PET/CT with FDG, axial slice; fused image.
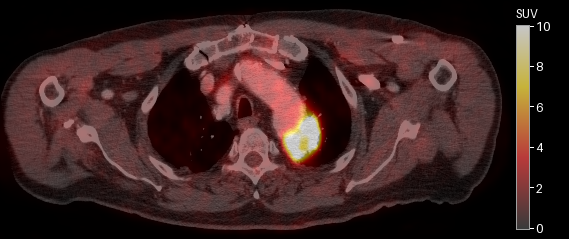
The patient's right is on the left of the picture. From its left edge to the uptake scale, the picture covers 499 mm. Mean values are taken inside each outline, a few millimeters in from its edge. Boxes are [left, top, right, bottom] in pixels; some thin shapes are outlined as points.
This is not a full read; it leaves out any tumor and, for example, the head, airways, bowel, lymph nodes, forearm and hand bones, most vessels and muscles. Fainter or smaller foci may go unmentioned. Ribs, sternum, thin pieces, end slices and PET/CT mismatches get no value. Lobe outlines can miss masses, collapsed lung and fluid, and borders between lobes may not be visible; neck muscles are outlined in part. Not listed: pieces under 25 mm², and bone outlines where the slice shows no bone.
Thoracic level.
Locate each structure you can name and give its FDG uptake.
Anatomy and uptake:
- Upper lobe of the left lung: [300, 59, 350, 167]; mean SUV 0.6
- Upper lobe of the right lung: [147, 70, 236, 172]; mean SUV 0.7
- Aorta: [244, 63, 303, 136]; mean SUV 2.8
- Left paraspinal muscles: [261, 173, 296, 199]; mean SUV 1.0
- Right paraspinal muscles: [212, 173, 250, 199]; mean SUV 1.1
- Left humerus: [429, 59, 456, 90]; mean SUV 0.6
- Right humerus: [39, 76, 63, 106]; mean SUV 1.0
- Left scapula: outline 406,119 418,123 414,137 400,140 391,158 380,170 367,181 347,190 351,181 360,181 369,176 390,155 400,126
- Right scapula: outline 74,118 94,128 107,156 124,171 144,177 162,189 149,186 146,180 135,180 126,175 105,157 96,143 84,142 74,124 65,125; mean SUV 1.3
- Sternum: [215, 24, 278, 56]
- Vertebra: outline 252,128 267,137 267,158 276,165 274,169 266,170 256,184 240,170 224,169 238,161 238,143 241,136
- Right ribs: [186, 43, 205, 69] and [141, 85, 157, 110] and [230, 144, 236, 156] and [149, 156, 177, 178]
- Left ribs: [289, 36, 307, 58] and [335, 67, 356, 102] and [270, 143, 277, 154] and [335, 148, 354, 170]
There is a focus of increased uptake in the chest, left of the midline, next to the upper lobe of the left lung and the aorta (peak above the display maximum of SUV 10), at [283, 108, 321, 162].